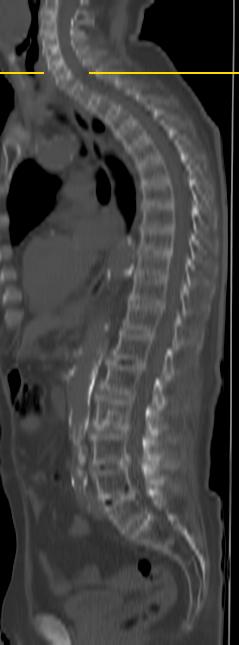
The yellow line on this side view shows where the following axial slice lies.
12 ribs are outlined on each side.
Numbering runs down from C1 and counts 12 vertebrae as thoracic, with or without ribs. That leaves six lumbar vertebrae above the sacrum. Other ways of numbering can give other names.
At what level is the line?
The slice is at C6.
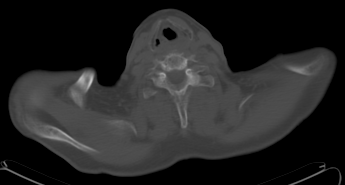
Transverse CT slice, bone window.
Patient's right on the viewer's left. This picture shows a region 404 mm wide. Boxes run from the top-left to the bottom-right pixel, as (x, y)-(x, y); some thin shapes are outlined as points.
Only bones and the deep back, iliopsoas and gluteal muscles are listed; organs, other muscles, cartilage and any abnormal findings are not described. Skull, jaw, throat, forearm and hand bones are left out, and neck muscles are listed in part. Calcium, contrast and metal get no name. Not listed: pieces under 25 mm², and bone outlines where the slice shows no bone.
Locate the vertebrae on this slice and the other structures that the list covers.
C6 vertebra at (152, 54)-(196, 70). Part of C7: outline (185, 65) (185, 69) (199, 66) (206, 68) (198, 72) (192, 84) (174, 94) (156, 85) (149, 75) (152, 72) (163, 72) (170, 83) (178, 85) (186, 78) (185, 69) (182, 68). The part of T1 is at (173, 89)-(187, 127) and (193, 76)-(213, 86) and (143, 90)-(155, 97). Left clavicle: (292, 66)-(313, 73). The right clavicle is at (67, 72)-(92, 98). Right scapula: outline (31, 95) (34, 98) (29, 115) (34, 120) (56, 127) (93, 150) (84, 150) (69, 142) (37, 133) (31, 127) (26, 106) and (67, 95)-(82, 105). Left deep back muscles (part) at (189, 95)-(212, 127). Right deep back muscles (part) at (150, 94)-(174, 128).